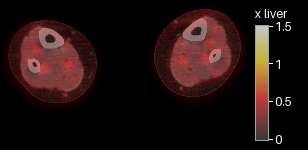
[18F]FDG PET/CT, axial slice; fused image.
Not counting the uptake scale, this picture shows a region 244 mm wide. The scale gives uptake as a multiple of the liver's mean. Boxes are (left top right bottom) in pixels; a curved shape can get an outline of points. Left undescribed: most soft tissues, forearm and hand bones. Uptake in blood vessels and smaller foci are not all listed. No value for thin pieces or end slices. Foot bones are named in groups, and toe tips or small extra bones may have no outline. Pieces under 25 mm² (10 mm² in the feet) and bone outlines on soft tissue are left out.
Lower legs.
Left fibula at (209 49 220 62). Right fibula at (28 58 40 72). Left tibia, (183 18 207 41), mean uptake 0.1 times the liver's. Right tibia (38 28 63 48): mean uptake 0.1 times the liver's.